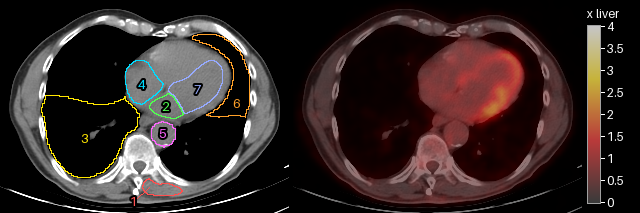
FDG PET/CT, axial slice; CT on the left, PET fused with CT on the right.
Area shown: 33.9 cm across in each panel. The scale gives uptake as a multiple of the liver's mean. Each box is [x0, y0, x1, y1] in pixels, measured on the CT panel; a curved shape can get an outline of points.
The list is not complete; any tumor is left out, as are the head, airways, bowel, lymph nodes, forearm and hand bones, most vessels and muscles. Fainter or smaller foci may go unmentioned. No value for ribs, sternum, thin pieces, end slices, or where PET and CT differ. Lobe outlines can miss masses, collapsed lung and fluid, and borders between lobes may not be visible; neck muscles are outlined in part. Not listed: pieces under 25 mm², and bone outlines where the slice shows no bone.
The slice passes through the chest.
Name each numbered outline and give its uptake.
1: left deep back muscles, mean uptake 0.3 times the liver's
2: left atrium, mean uptake 0.8 times the liver's
3: right lower lobe, mean uptake 0.2 times the liver's
4: right atrium, mean uptake 0.7 times the liver's
5: aorta, mean uptake 0.7 times the liver's
6: left upper lobe, mean uptake 0.2 times the liver's
7: left ventricle, mean uptake 1.1 times the liver's
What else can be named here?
Left lower lobe: [160, 114, 245, 180]; mean uptake 0.3 times the liver's
Right middle lobe: [46, 26, 160, 103]; mean uptake 0.1 times the liver's
Myocardium: outline 207,54 218,55 227,62 230,82 223,98 214,108 202,115 188,118 185,114 203,107 218,94 223,83 222,66 216,60 208,59 168,87 166,81 192,60; peak uptake 2.2 times the liver's mean
Right ventricle: [148, 41, 208, 82]; mean uptake 0.8 times the liver's
Right deep back muscles: [99, 180, 132, 193]; mean uptake 0.3 times the liver's
Sternum: [149, 27, 168, 35]
Vertebrae (parts of two levels): [117, 135, 161, 182] and [134, 177, 141, 187]
Right ribs: [59, 30, 78, 45] and [43, 57, 52, 72] and [39, 84, 45, 100] and [39, 118, 45, 139] and [98, 157, 122, 182] and [52, 160, 77, 185]
Left ribs: [232, 39, 246, 55] and [248, 64, 255, 79] and [250, 92, 255, 106] and [244, 121, 249, 137] and [215, 155, 237, 179] and outline 157,158 166,171 186,184 183,185 165,179 157,169